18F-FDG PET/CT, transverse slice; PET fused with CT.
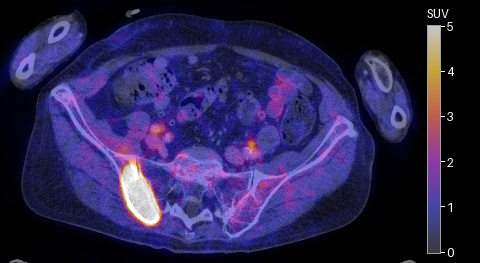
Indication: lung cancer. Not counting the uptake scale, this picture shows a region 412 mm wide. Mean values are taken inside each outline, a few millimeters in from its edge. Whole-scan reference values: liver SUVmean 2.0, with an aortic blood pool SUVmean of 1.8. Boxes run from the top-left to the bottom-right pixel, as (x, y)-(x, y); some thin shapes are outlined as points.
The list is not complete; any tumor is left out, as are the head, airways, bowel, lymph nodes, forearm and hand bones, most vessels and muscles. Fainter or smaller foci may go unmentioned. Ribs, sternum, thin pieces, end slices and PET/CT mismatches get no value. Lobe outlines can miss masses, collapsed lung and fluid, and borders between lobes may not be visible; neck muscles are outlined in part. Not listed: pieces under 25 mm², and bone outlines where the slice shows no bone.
The slice passes through the pelvis.
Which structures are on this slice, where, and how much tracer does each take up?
Structures:
- Left iliac artery: (244, 148)-(260, 158)
- Right iliac artery: (150, 125)-(160, 133)
- Left iliac vein: (226, 146)-(245, 164)
- Right iliac vein: (146, 134)-(160, 147)
- Left deep back muscles: (196, 223)-(220, 239); SUVmean 0.9
- Right deep back muscles: (159, 216)-(181, 236); SUVmean 1.1
- Left gluteus maximus: (253, 200)-(312, 235); SUVmean 1.0
- Right gluteus maximus: outline (70, 169) (111, 194) (128, 211) (131, 224) (121, 224) (82, 201) (67, 179); SUVmean 0.9
- Left gluteus medius: outline (344, 145) (351, 146) (352, 158) (342, 181) (325, 192) (293, 196) (269, 207) (270, 200) (284, 186) (326, 165); SUVmean 1.1
- Right gluteus medius: outline (56, 116) (61, 117) (77, 138) (111, 169) (117, 177) (118, 190) (105, 187) (64, 158) (53, 130); SUVmean 1.2
- Left iliacus: outline (326, 126) (322, 142) (305, 162) (278, 172) (267, 172) (264, 168) (279, 154) (298, 151) (308, 145); SUVmean 1.0
- Left psoas: (256, 126)-(278, 152); SUVmean 0.8
- Right iliopsoas: (81, 105)-(149, 152); SUVmean 1.6
- Left ilium: outline (339, 116) (351, 122) (354, 135) (343, 136) (320, 161) (282, 182) (261, 209) (257, 221) (245, 232) (230, 238) (224, 230) (224, 222) (252, 188) (255, 173) (278, 176) (305, 163); SUVmean 1.6
- Right ilium: outline (58, 85) (68, 86) (84, 121) (101, 142) (116, 153) (134, 154) (138, 179) (145, 186) (154, 209) (154, 222) (142, 221) (130, 210) (112, 160) (79, 132) (67, 109) (52, 95) (52, 89); SUVmean 1.4 outside the focus
- Sacrum: (138, 153)-(252, 229) and (184, 196)-(198, 202); SUVmean 1.4
Increased uptake at the edge of the right ilium covers (121, 164)-(159, 225) (peak above SUV 5, the top of the scale).